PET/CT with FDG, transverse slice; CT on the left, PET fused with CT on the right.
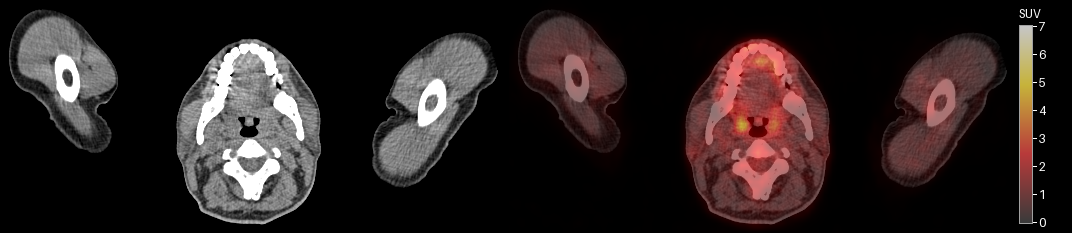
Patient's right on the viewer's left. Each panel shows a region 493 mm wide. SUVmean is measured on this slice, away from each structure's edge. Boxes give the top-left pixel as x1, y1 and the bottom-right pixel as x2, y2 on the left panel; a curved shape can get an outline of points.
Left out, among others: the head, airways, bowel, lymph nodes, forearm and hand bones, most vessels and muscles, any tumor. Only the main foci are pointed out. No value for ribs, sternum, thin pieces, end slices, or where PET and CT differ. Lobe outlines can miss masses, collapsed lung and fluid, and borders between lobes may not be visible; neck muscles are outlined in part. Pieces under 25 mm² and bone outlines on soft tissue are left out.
Level of the upper cervical spine.
On this slice:
Left humerus: x1=418 y1=79 x2=445 y2=126; SUVmean about 1.1
Right humerus: x1=55 y1=54 x2=79 y2=102; SUVmean about 0.9
Cervical vertebra: x1=237 y1=141 x2=264 y2=156 and x1=273 y1=148 x2=280 y2=156 and x1=224 y1=150 x2=230 y2=158 and x1=225 y1=159 x2=278 y2=200; SUVmean about 2.0
Focal uptake at the level of the upper neck, right of the midline, in front of the spine, at x1=227 y1=114 x2=239 y2=131: peak SUV 4.7 in this picture. Focal uptake at the level of the upper neck, over 4 cm in front of the spine, near the midline, at x1=244 y1=56 x2=266 y2=70: peak SUV 3.7 in this picture. Focal uptake at the level of the upper neck, left of the midline, in front of the spine, at x1=261 y1=118 x2=269 y2=130: peak SUV 3.5 in this picture.